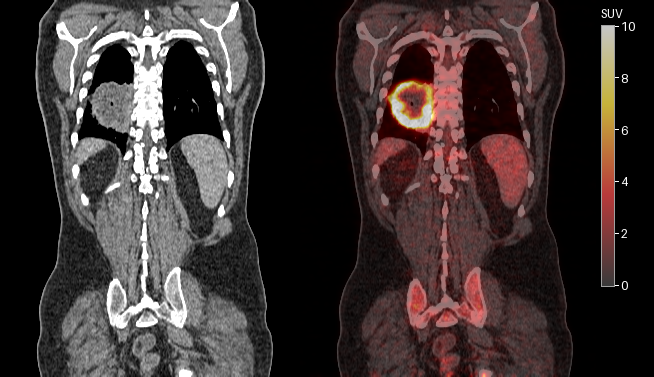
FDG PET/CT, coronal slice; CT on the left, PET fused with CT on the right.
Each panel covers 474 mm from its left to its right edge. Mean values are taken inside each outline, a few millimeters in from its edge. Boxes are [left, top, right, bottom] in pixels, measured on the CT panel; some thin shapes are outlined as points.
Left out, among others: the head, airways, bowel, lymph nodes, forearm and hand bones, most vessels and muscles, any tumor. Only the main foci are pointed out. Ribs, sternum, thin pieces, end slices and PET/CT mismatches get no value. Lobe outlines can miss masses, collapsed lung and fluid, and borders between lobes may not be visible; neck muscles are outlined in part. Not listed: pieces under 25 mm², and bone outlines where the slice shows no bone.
The plane lies in the back part of the trunk.
Structures:
- Liver: [76, 139, 105, 162]; SUVmean 2.1
- Left lower lobe: [163, 43, 222, 147]; SUVmean 0.6
- Right lower lobe: outline 101,128 106,131 111,129 112,133 114,131 115,133 125,135 122,153 118,145 121,143 117,140 113,142 108,138 109,135 107,132 105,133 106,136 101,136 and [120, 68, 131, 82] and [92, 71, 102, 85] and [79, 133, 81, 138]
- Right upper lobe: [96, 45, 131, 80]; SUVmean 0.6
- Spleen: [181, 135, 227, 207]; SUVmean 2.3
- Left deep back muscles: [148, 182, 184, 297] and [150, 11, 170, 35]; SUVmean 0.8
- Right deep back muscles: [99, 184, 141, 303] and [122, 13, 144, 37]; SUVmean 0.8
- Left gluteus maximus: [207, 296, 250, 376]; SUVmean 0.5
- Right gluteus maximus: [64, 287, 116, 376]; SUVmean 0.5
- Left gluteus medius: [182, 272, 202, 312]; SUVmean 0.7
- Left hip bone: [164, 266, 185, 325] and [179, 369, 191, 376]; SUVmean 2.9
- Right hip bone: [106, 279, 125, 323]; SUVmean 3.0
- Sacrum: outline 143,294 146,294 151,302 156,302 159,306 164,302 167,308 172,311 172,316 177,325 169,322 163,316 159,316 155,310 143,307 137,312 132,312 123,327 117,327 115,324 117,323 118,315 121,315 131,306 135,308 140,304 and [136, 313, 156, 325]; SUVmean 2.4
- Left scapula: outline 232,4 237,4 235,14 231,22 225,23 221,30 221,38 227,53 230,73 230,91 228,91 226,87 228,83 226,56 217,32 211,27 206,27 201,21 202,19 206,24 219,26 225,22; SUVmean 1.4
- Right scapula: outline 60,23 62,23 64,24 67,31 69,32 71,37 72,38 75,38 76,39 78,39 79,38 86,38 90,31 90,28 91,28 92,30 93,28 94,28 94,29 92,30 92,33 91,35 90,35 89,37 87,38 85,38 84,40 83,38 82,40 80,41 80,42 78,42 77,43 77,50 75,54 75,57 73,60 73,63 72,64 72,76 73,77 73,80 72,81 72,91 70,91 70,84 71,83 71,81 70,80 70,66 71,65 71,62 73,59 73,56 74,55 74,49 70,42 68,42 68,41 67,40 65,40 64,38 60,38 59,37 57,33 57,24 59,24; SUVmean 0.8
- Vertebrae (parts of 16 levels): [145, 11, 147, 20] and [143, 26, 151, 35] and [127, 32, 167, 48] and [138, 47, 144, 59] and [151, 47, 158, 59] and [137, 68, 156, 82] and [136, 83, 158, 97] and [136, 99, 158, 112] and [136, 113, 156, 127] and [136, 129, 141, 140] and [151, 129, 156, 142] and [133, 144, 142, 173] and [149, 146, 156, 172] and [153, 165, 158, 179] and [131, 174, 135, 181] and [139, 174, 151, 192] and [142, 203, 146, 218] and [140, 223, 144, 239] and [142, 244, 146, 258] and [143, 261, 146, 275] and [141, 276, 144, 290]; SUVmean 2.3
- Right ribs: outline 117,32 124,32 125,37 110,40 105,44 101,44 96,50 93,50 98,41 110,34 116,34 and [128, 47, 136, 55] and [87, 54, 98, 65] and [134, 62, 138, 72] and [83, 73, 91, 82] and [134, 79, 136, 87] and [80, 88, 86, 100] and [76, 109, 82, 121] and [131, 111, 135, 119] and [130, 128, 134, 136] and [71, 131, 76, 145] and [124, 152, 131, 158] and [73, 165, 78, 177] and [81, 193, 87, 203]
- Left ribs: [168, 30, 200, 40] and [159, 47, 167, 57] and [195, 47, 207, 55] and [157, 62, 161, 76] and [206, 64, 214, 74] and [157, 77, 160, 87] and [212, 81, 218, 95] and [158, 92, 161, 102] and [217, 103, 222, 119] and [159, 111, 161, 119] and [159, 128, 163, 138] and [223, 129, 228, 145] and [159, 148, 166, 158] and [228, 171, 232, 187] and [218, 204, 223, 215]
Increased uptake in the chest, right of the midline, next to the right lower lobe and the right upper lobe covers [85, 79, 137, 130] (peak above SUV 10, the top of the scale).